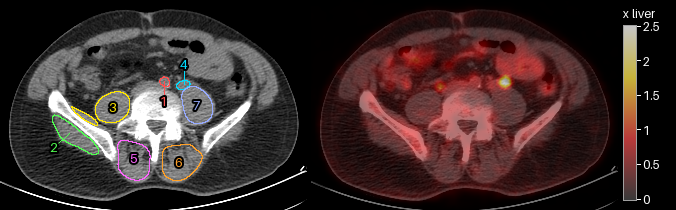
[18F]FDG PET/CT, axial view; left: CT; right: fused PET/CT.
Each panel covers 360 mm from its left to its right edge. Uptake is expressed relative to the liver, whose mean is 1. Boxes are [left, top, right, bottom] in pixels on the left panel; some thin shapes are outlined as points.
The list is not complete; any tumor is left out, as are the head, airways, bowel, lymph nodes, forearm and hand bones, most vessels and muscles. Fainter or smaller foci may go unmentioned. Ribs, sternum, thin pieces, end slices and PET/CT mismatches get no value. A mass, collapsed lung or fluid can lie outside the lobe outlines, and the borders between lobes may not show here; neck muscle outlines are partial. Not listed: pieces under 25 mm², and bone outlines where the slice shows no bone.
Level of the iliac crests.
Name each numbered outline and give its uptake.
1: right common iliac artery
2: right gluteus medius, mean uptake 0.3 times the liver's
3: right psoas and iliacus, mean uptake 0.3 times the liver's
4: left common iliac artery
5: right deep back muscles, mean uptake 0.3 times the liver's
6: left deep back muscles, mean uptake 0.3 times the liver's
7: left psoas, mean uptake 0.3 times the liver's
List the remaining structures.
Left common iliac vein: [149, 83, 163, 88]
Right common iliac vein: [132, 82, 150, 94]
Left gluteus medius: [222, 134, 238, 143]
Left ilium: outline 246,102 250,104 240,119 206,151 203,147 206,133; mean uptake 0.6 times the liver's
Right ilium: outline 54,91 60,93 78,117 108,134 115,150 112,160 91,137 49,106 49,98; mean uptake 0.7 times the liver's
Vertebrae (parts of two levels): outline 144,93 151,93 175,108 178,112 177,121 182,127 177,139 166,129 166,120 149,118 144,122 154,135 161,133 155,161 152,160 153,150 148,132 142,131 135,137 118,128 122,121 131,116 135,100 and [166, 132, 175, 139]; mean uptake 0.6 times the liver's
There is also increased uptake at [190, 78, 197, 85] (peak above 2.5 times the liver's mean, the top of the scale), outside the named organs.